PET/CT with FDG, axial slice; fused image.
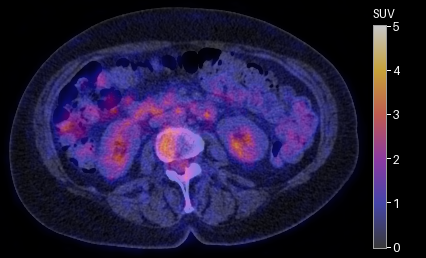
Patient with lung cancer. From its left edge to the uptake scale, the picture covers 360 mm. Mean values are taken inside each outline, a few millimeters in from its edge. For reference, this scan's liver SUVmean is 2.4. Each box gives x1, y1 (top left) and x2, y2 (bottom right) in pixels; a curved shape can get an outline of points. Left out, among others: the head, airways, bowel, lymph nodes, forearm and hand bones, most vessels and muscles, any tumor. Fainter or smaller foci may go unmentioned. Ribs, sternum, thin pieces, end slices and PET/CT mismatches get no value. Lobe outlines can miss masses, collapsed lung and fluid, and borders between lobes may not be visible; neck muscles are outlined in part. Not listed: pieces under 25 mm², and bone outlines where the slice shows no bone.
Abdomen.
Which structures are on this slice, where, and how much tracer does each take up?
Structures:
Left kidney: x1=217 y1=116 x2=269 y2=161; SUVmean 1.6, below the liver
Right kidney: x1=97 y1=119 x2=139 y2=176; SUVmean 1.8, below the liver
Pancreas: x1=151 y1=93 x2=181 y2=108; SUVmean 1.8, below the liver
Aorta: x1=168 y1=106 x2=185 y2=124; SUVmean 1.9, below the liver
Inferior vena cava: x1=150 y1=113 x2=165 y2=127
Left deep back muscles: x1=193 y1=177 x2=259 y2=222; SUVmean 0.6
Right deep back muscles: x1=113 y1=185 x2=181 y2=224; SUVmean 0.6
Left psoas: x1=206 y1=134 x2=225 y2=164; SUVmean 0.9
Right psoas: x1=140 y1=142 x2=153 y2=173; SUVmean 0.8
Vertebrae (parts of two levels): x1=156 y1=128 x2=202 y2=161 and x1=191 y1=163 x2=199 y2=172 and outline 191,166 195,166 193,170 198,173 187,183 189,201 193,209 185,212 186,202 182,188 178,182 168,176 166,171 182,176; SUVmean 2.2